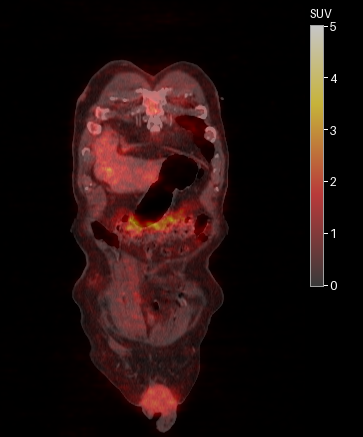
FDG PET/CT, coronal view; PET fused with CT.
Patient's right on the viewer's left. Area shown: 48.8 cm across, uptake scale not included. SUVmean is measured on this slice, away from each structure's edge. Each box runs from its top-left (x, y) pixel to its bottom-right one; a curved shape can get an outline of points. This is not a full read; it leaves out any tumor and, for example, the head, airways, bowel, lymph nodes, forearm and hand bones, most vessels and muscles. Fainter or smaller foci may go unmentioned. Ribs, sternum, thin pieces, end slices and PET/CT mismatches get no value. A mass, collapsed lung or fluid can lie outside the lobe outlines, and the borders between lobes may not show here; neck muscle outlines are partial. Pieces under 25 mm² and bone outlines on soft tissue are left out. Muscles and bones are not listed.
The plane lies in the front part of the trunk.
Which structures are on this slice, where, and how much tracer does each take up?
| Structure | Location | Uptake |
|---|---|---|
| liver | (93, 128) to (163, 192) | SUVmean about 1.6 |
| left upper lobe | outline (185, 116) (201, 120) (204, 126) (201, 136) (204, 141) (212, 144) (212, 157) (209, 160) (203, 155) (200, 146) (194, 140) (197, 133) (193, 132) (191, 128) (182, 125) (177, 119) | - |
| stomach | (136, 154) to (198, 222) | SUVmean about 0.2 |